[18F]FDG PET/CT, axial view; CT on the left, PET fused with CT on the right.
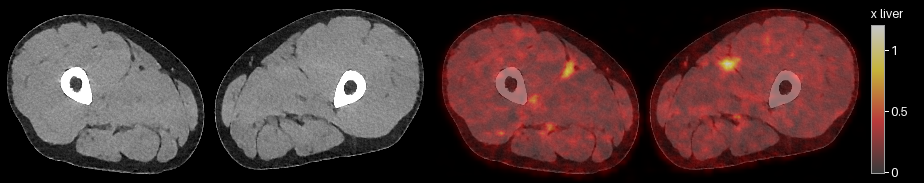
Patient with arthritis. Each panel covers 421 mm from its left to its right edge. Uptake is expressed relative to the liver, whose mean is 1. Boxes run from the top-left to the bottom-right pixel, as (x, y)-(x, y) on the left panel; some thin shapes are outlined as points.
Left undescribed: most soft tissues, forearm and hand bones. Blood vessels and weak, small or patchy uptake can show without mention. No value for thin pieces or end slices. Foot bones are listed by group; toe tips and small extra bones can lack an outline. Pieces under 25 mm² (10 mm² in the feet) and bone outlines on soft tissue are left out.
Thighs.
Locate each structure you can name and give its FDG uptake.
The left femur is at (335, 69)-(366, 106), mean uptake 0.1 times the liver's. Right femur, (60, 66)-(91, 103), mean uptake 0.2 times the liver's.